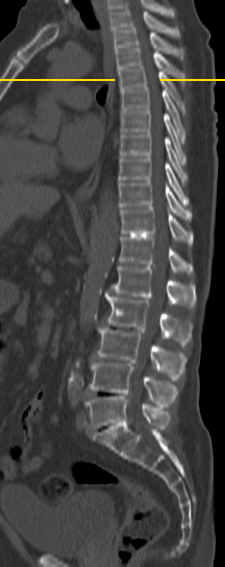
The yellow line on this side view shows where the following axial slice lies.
Level: T5.
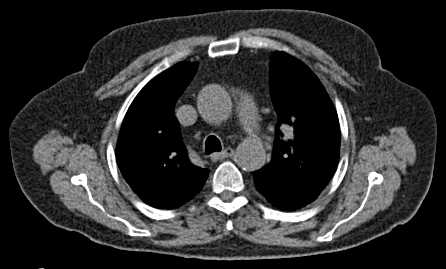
CT, axial slice, soft-tissue window.
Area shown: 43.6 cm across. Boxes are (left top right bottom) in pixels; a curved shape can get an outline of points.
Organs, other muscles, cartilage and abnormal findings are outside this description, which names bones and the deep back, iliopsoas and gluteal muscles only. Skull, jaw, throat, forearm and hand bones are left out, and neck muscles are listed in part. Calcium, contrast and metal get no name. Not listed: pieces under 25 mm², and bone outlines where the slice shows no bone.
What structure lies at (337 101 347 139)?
Left 4th rib.
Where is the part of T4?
At (227 220 231 228).
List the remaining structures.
Left 6th rib: (259 205 314 220)
Right 4th rib: (107 146 117 182)
Right 5th rib: (137 203 174 219)
Left 5th rib: (329 157 347 192)
Sternum: (209 38 238 56)
Right 3rd rib: outline 157,67 159,67 160,71 143,84 129,103 128,108 123,113 122,120 117,126 118,115 130,93
Right deep back muscles: (189 210 223 234)
T5 vertebra: (214 163 242 192) and (207 197 246 213)
Right scapula: outline 80,174 86,177 91,197 107,214 118,217 136,228 145,229 149,233 130,234 122,221 105,214 89,199 87,190 82,185 71,181 73,176
Left deep back muscles: (234 209 268 233)
Left scapula: outline 371,172 381,175 381,182 370,188 362,207 353,216 339,224 330,239 320,240 319,237 329,232 340,221 348,218 361,205 367,192 368,176